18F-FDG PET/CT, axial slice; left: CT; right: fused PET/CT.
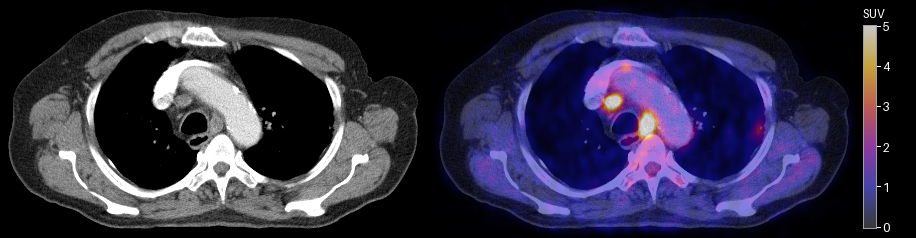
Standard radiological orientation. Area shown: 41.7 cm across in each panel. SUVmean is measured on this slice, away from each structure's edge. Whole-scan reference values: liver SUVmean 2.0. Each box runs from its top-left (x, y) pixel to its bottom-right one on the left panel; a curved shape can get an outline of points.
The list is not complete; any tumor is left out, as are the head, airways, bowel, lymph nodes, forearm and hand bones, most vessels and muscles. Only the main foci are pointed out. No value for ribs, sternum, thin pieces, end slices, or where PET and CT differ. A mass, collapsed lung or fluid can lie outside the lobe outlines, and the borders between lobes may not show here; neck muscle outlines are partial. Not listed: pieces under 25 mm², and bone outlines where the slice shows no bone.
Thoracic level.
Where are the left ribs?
At (273, 46) to (300, 64) and (326, 79) to (340, 108) and outline (341, 126) (342, 135) (339, 144) (329, 161) (317, 175) (301, 182) (324, 158) and (236, 152) to (264, 182).
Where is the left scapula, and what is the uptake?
Outline (356, 154) (366, 155) (367, 160) (358, 163) (350, 178) (322, 201) (321, 214) (310, 215) (298, 208) (286, 209) (291, 201) (319, 197) (343, 181) (350, 173) (352, 158); SUVmean 1.0.
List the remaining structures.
Right upper lobe: (95, 43) to (195, 188); SUVmean 0.6, well below the liver
Right deep back muscles: (181, 183) to (215, 204); SUVmean 1.0
Left upper lobe: (233, 46) to (332, 164); SUVmean 0.6, well below the liver
Aorta: (186, 68) to (260, 145); SUVmean 1.4, below the liver
Left deep back muscles: (227, 182) to (255, 202); SUVmean 1.0
Sternum: (183, 26) to (222, 46) and (179, 62) to (202, 69)
Left lower lobe: (246, 142) to (328, 179); SUVmean 0.7, well below the liver
Right ribs: (87, 86) to (98, 124) and outline (92, 148) (119, 179) (144, 193) (160, 191) (179, 182) (198, 164) (199, 153) (206, 164) (182, 188) (162, 195) (139, 196) (119, 187) (106, 175)
Right scapula: outline (60, 151) (74, 153) (76, 172) (87, 188) (90, 187) (93, 192) (110, 201) (134, 207) (137, 212) (109, 212) (104, 201) (86, 191) (76, 178) (71, 162) (61, 157)
Vertebrae (parts of two levels): (206, 136) to (232, 158) and outline (232, 154) (235, 167) (251, 176) (255, 185) (250, 187) (235, 175) (227, 176) (230, 165) (219, 159) (212, 165) (215, 174) (212, 178) (192, 190) (189, 188) (193, 179) (209, 167) (207, 159) (229, 157) and (215, 179) to (228, 198)
There is a focus of increased uptake in the chest, near the midline, next to the aorta and the spine (peak above SUV 5, the top of the scale), at (206, 111) to (225, 139). Focal uptake in the chest, right of the midline, at (171, 92) to (191, 111): peak above SUV 5, the top of the scale.